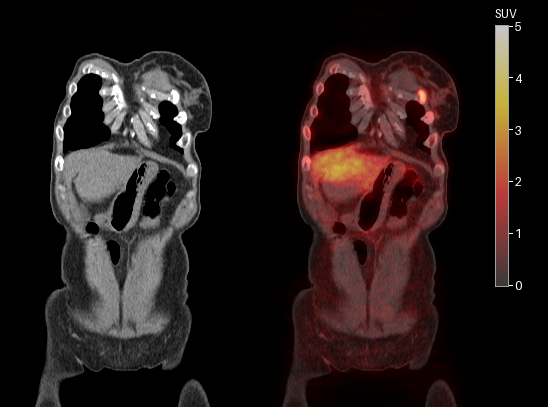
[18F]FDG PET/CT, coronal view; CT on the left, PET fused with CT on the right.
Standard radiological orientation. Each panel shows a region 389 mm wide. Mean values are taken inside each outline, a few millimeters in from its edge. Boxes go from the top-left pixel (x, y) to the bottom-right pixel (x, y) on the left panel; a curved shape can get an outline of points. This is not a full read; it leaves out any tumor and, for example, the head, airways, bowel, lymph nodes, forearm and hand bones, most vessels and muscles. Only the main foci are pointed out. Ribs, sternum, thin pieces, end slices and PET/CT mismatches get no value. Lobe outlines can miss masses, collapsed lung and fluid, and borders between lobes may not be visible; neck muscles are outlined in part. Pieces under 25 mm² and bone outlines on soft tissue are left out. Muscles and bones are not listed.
The plane lies in the front part of the trunk.
The gallbladder is at (81, 210) to (88, 220). Liver (64, 148) to (139, 198): SUVmean about 2.4. The right middle lobe is at (63, 99) to (108, 149), SUVmean about 0.3, well below the liver. Left upper lobe at (159, 101) to (180, 147). Right upper lobe (71, 75) to (101, 106): SUVmean about 0.4, well below the liver. Stomach (100, 161) to (157, 230): SUVmean about 0.6, well below the liver.